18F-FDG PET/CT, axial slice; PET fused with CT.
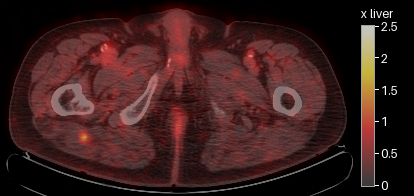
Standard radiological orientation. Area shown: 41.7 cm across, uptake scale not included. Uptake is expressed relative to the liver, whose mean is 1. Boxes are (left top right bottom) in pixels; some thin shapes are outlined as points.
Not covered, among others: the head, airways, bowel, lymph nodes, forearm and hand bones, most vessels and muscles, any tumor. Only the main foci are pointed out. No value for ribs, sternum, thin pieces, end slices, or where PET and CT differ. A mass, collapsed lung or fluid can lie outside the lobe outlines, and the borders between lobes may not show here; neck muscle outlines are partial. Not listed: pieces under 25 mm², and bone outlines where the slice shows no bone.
Pelvic level.
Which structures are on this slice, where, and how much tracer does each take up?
The left gluteus maximus is at (204 124 307 169), mean uptake 0.3 times the liver's. The right gluteus maximus is at (41 123 153 166), mean uptake 0.4 times the liver's. Left ischium: (213 103 223 117). Right inferior pubic (ischiopubic) ramus and ischium outline 155,73 158,74 157,83 145,111 136,122 123,123 121,111 143,94: mean uptake 0.2 times the liver's. Left femur (273 86 301 116): mean uptake 0.2 times the liver's. Right femur (51 83 94 115): mean uptake 0.2 times the liver's.